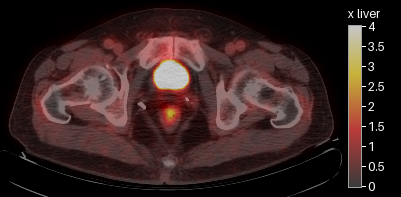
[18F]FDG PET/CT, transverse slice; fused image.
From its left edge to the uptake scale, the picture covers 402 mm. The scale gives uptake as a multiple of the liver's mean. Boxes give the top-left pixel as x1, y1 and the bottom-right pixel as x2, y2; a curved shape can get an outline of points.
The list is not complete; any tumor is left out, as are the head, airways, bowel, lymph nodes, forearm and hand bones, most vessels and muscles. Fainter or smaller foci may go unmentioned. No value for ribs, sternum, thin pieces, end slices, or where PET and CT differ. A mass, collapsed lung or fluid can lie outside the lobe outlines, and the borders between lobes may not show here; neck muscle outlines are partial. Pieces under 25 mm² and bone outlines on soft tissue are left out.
Pelvis.
Structures:
- Urinary bladder: x1=150 y1=61 x2=189 y2=89; peak above 4 times the liver's mean, the top of the scale
- Left femoral artery: x1=236 y1=41 x2=244 y2=50
- Right femoral artery: x1=103 y1=39 x2=112 y2=48
- Left femoral vein: x1=225 y1=43 x2=235 y2=54
- Right femoral vein: x1=113 y1=43 x2=122 y2=53
- Left gluteus maximus: x1=189 y1=131 x2=297 y2=166; mean uptake 0.3 times the liver's
- Right gluteus maximus: x1=38 y1=123 x2=147 y2=164; mean uptake 0.4 times the liver's
- Left iliopsoas: x1=242 y1=49 x2=274 y2=77; mean uptake 0.3 times the liver's
- Right iliopsoas: x1=74 y1=47 x2=104 y2=62; mean uptake 0.4 times the liver's
- Left acetabulum and ischium: x1=216 y1=81 x2=246 y2=129; mean uptake 0.4 times the liver's
- Left pubic bone: x1=174 y1=38 x2=204 y2=71; mean uptake 0.7 times the liver's
- Right acetabulum and ischium: x1=91 y1=68 x2=128 y2=126; mean uptake 0.6 times the liver's
- Right pubic bone: x1=135 y1=37 x2=172 y2=68; mean uptake 1.0 times the liver's
- Coccyx or lowest sacrum: x1=163 y1=159 x2=174 y2=166
- Left femur: x1=231 y1=68 x2=302 y2=127; mean uptake 0.2 times the liver's
- Right femur: x1=41 y1=65 x2=115 y2=123; mean uptake 0.3 times the liver's
There is increased uptake outside the named organs at x1=166 y1=109 x2=174 y2=119 (peak uptake 3.0 times the liver's mean).